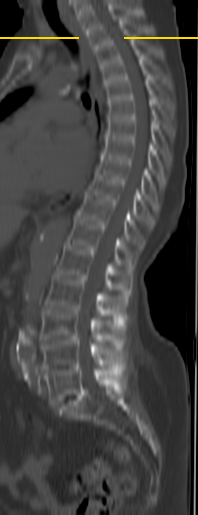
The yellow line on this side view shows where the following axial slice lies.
The line crosses the T2 vertebral body.
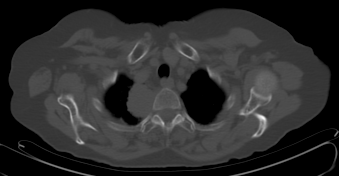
Axial CT, bone window.
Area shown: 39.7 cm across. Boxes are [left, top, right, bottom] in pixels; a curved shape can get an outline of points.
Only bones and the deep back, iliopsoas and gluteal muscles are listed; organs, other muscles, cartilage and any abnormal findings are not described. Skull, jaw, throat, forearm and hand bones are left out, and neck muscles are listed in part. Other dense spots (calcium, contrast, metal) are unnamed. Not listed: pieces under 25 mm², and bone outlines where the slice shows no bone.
T2: [153, 89, 180, 109] and [160, 123, 176, 134]. Part of T3 at [143, 115, 163, 131] and [172, 114, 192, 132]. Left rib 1: [207, 67, 220, 82]. The left rib 2 is at [226, 95, 234, 109]. Left rib 3: [183, 113, 222, 130]. Right rib 1: [103, 71, 116, 87]. The right rib 2 is at [94, 99, 101, 111]. Right rib 3 at outline 148,115 148,121 142,129 137,131 119,130 111,127 109,123 135,126 140,124. Left clavicle: [178, 44, 199, 60]. Right clavicle at [127, 43, 146, 63]. Left humerus at [251, 70, 276, 99]. Left scapula: [238, 91, 269, 136]. The right scapula is at outline 67,93 74,96 80,114 96,129 80,125 77,132 83,142 81,144 75,140 68,109 57,100 61,94. Left paraspinal muscles at [171, 128, 191, 145]. The right paraspinal muscles are at [140, 128, 162, 145].